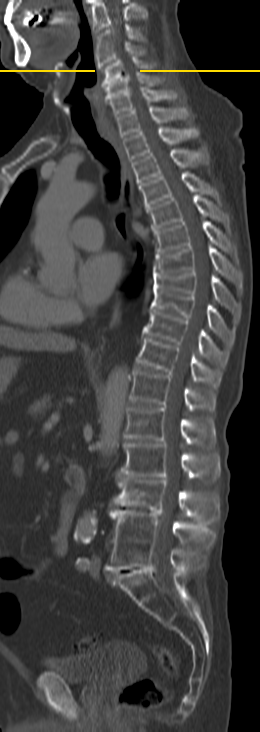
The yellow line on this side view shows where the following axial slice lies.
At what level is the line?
Level: C5.
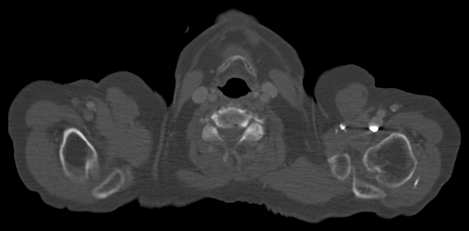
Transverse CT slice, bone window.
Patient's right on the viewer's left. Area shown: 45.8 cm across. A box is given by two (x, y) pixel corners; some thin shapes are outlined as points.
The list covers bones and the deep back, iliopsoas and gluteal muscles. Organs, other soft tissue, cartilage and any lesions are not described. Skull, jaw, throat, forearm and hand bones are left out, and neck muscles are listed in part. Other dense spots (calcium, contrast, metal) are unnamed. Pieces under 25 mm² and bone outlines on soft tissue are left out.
Structures:
- C5 vertebra: (211, 103)-(263, 127) and (239, 128)-(263, 142) and (202, 132)-(221, 140) and (200, 118)-(207, 122)
- Part of C6: (202, 126)-(217, 132) and (248, 123)-(260, 129)
- Left clavicle: (327, 154)-(352, 179)
- Left humerus: (363, 132)-(416, 187)
- Right humerus: (60, 127)-(98, 181)
- Left scapula: (352, 166)-(384, 198)
- Right scapula: (92, 172)-(124, 198)
- Left deep back muscles (part): (247, 152)-(255, 160)